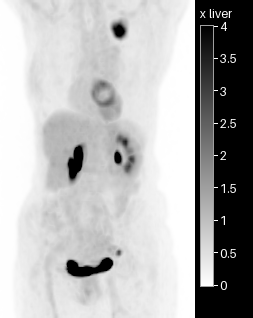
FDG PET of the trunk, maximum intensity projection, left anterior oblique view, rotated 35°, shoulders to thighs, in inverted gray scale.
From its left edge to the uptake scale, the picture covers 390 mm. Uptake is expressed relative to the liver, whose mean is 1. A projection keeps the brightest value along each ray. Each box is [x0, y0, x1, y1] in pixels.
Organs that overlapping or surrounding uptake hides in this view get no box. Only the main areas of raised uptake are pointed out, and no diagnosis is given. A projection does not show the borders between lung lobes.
Heart [65, 69, 121, 120]: peak uptake 2.5 times the liver's mean. Liver [40, 109, 108, 190]: projected value about 1.1 x the liver's mean. Left kidney [110, 124, 143, 178]: peak above 4 times the liver's mean, the top of the scale. Right kidney, [63, 144, 88, 185], peak above 4 times the liver's mean, the top of the scale. The urinary bladder is at [64, 257, 114, 278], peak above 4 times the liver's mean, the top of the scale.
There is a focus of increased uptake in the left lung field, in or next to the left upper lobe (peak above 4 times the liver's mean, the top of the scale), at [110, 19, 128, 40].